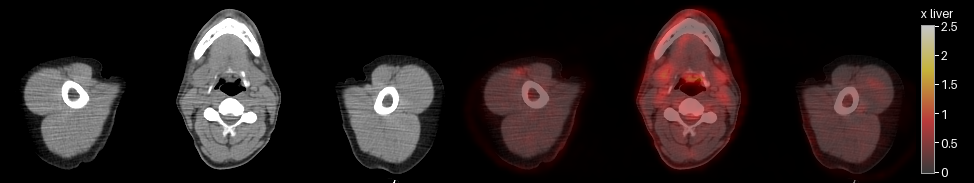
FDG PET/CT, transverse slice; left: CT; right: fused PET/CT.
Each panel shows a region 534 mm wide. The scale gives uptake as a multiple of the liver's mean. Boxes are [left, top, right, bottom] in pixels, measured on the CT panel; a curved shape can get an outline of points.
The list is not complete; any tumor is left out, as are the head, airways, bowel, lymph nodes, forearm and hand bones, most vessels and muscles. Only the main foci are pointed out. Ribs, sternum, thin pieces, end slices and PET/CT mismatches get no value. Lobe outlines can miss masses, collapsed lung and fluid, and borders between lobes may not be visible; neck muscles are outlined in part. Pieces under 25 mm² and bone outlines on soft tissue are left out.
Level of the middle cervical spine.
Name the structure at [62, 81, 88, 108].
Right humerus, mean uptake 0.3 times the liver's.
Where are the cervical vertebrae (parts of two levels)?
At [223, 99, 239, 112] and [219, 103, 227, 113] and [234, 106, 242, 114] and [204, 108, 219, 119] and [237, 112, 255, 123] and [208, 116, 234, 135].
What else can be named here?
Left humerus: [374, 87, 398, 115]; mean uptake 0.3 times the liver's